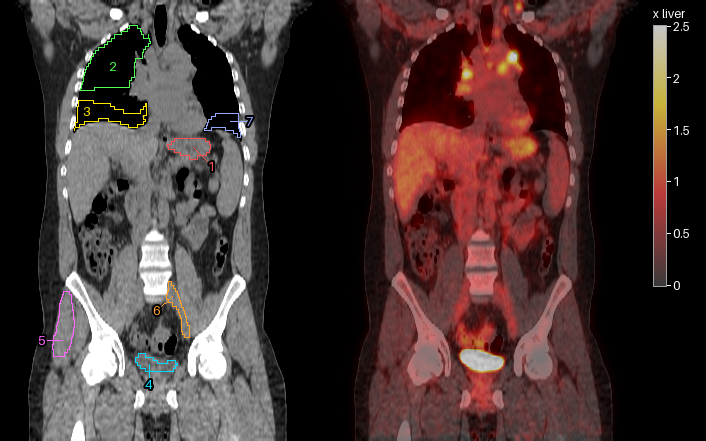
FDG PET/CT, coronal reformat; left: CT; right: fused PET/CT.
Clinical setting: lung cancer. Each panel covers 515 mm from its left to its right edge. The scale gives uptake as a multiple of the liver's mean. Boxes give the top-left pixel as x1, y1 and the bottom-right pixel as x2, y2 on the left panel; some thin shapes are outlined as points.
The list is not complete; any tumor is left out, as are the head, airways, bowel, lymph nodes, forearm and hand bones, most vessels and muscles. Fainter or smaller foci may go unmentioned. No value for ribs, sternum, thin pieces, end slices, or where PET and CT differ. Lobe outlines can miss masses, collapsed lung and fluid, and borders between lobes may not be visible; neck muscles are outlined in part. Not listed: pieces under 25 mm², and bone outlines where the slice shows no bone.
The plane lies in the middle of the trunk.
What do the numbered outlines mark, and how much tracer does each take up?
1: stomach with its contents, about 1.2 x liver
2: upper lobe of the right lung, about 0.2 x liver
3: lower lobe of the right lung, about 0.4 x liver
4: bladder, peak above the display maximum of 2.5 x liver
5: right gluteus medius, about 0.3 x liver
6: left iliac vein, about 0.7 x liver
7: lower lobe of the left lung, about 0.2 x liver
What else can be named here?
Liver: x1=67 y1=122 x2=157 y2=224; here 1.0 times the whole liver's mean
Middle lobe of the right lung: x1=80 y1=88 x2=144 y2=112; about 0.3 x liver
Upper lobe of the left lung: x1=178 y1=25 x2=238 y2=118; about 0.2 x liver
Pancreas: x1=172 y1=156 x2=193 y2=171; about 0.6 x liver
Spleen: x1=217 y1=131 x2=241 y2=215; about 0.6 x liver
Heart muscle: outline 190,100 195,100 196,103 199,103 205,116 204,127 201,130 197,130 196,133 178,133 177,130 173,130 172,125 175,125 176,128 193,128 197,124 197,116 194,109 190,108 189,105
Left atrium: x1=151 y1=91 x2=186 y2=124; about 0.6 x liver
Right atrium: x1=151 y1=116 x2=156 y2=121
Left ventricle: x1=174 y1=106 x2=197 y2=127; about 0.9 x liver
Aorta: x1=157 y1=191 x2=169 y2=227 and x1=163 y1=47 x2=181 y2=58; about 0.7 x liver
Right iliac vein: outline 138,278 142,281 140,302 128,327 126,327 127,313 131,306
IVC: x1=135 y1=163 x2=150 y2=234 and x1=138 y1=119 x2=159 y2=140; about 0.6 x liver
Portal or splenic vein: x1=112 y1=156 x2=129 y2=168
Pulmonary artery: x1=149 y1=63 x2=188 y2=83; about 1.0 x liver
Left gluteus medius: x1=237 y1=294 x2=257 y2=352; about 0.2 x liver
Left gluteus minimus: x1=225 y1=307 x2=240 y2=359; about 0.2 x liver
Right gluteus minimus: x1=74 y1=300 x2=88 y2=352; about 0.3 x liver
Left iliopsoas muscle: x1=176 y1=250 x2=227 y2=334 and x1=218 y1=369 x2=232 y2=402; about 0.2 x liver
Right iliopsoas muscle: x1=84 y1=247 x2=136 y2=331 and x1=89 y1=391 x2=92 y2=396; about 0.3 x liver
Left iliac bone and acetabulum: outline 235,275 239,275 242,278 244,287 238,296 232,300 227,310 225,324 220,335 221,349 218,349 217,352 206,352 202,359 196,359 194,374 190,374 187,371 190,347 195,338 198,335 202,335 211,322 214,321; about 0.4 x liver
Left pubis: x1=166 y1=391 x2=177 y2=409
Right iliac bone and acetabulum: outline 72,272 75,272 81,281 82,287 97,315 117,335 123,350 123,374 119,374 119,363 116,359 106,356 105,352 92,352 89,349 92,332 86,310 83,303 80,302 66,284 67,278; about 0.5 x liver
Right ischiopubic ramus: x1=134 y1=391 x2=143 y2=409
Left clavicle: x1=196 y1=13 x2=207 y2=21
Right clavicle: x1=111 y1=9 x2=120 y2=18
Left femur: x1=198 y1=350 x2=226 y2=381; about 0.1 x liver
Right femur: x1=81 y1=350 x2=115 y2=384 and x1=72 y1=419 x2=84 y2=440; about 0.3 x liver
Vertebrae (parts of three levels): x1=146 y1=231 x2=161 y2=240 and x1=140 y1=244 x2=169 y2=265 and x1=141 y1=272 x2=170 y2=293; about 0.6 x liver
Right ribs: x1=121 y1=25 x2=127 y2=30 and x1=101 y1=34 x2=110 y2=43 and x1=86 y1=53 x2=91 y2=62 and x1=78 y1=69 x2=83 y2=77 and x1=75 y1=84 x2=80 y2=90 and x1=72 y1=97 x2=77 y2=105 and x1=70 y1=116 x2=74 y2=127 and x1=65 y1=141 x2=70 y2=152 and x1=61 y1=166 x2=65 y2=174 and x1=63 y1=188 x2=66 y2=196
Left ribs: x1=191 y1=25 x2=198 y2=33 and x1=209 y1=38 x2=215 y2=46 and x1=226 y1=53 x2=232 y2=62 and x1=232 y1=72 x2=237 y2=80 and x1=234 y1=88 x2=238 y2=96 and x1=239 y1=103 x2=243 y2=115 and x1=239 y1=122 x2=245 y2=137 and x1=244 y1=147 x2=249 y2=159 and x1=244 y1=175 x2=247 y2=184 and x1=241 y1=197 x2=244 y2=205
A focus of increased uptake lies in the chest, left of the midline, next to the upper lobe of the left lung and the pulmonary artery, at x1=180 y1=50 x2=194 y2=68; peak above the display maximum of 2.5 x liver. A focus of increased uptake lies in the chest, right of the midline, next to the upper lobe of the right lung, at x1=136 y1=69 x2=146 y2=80; peak above the display maximum of 2.5 x liver. A focus of increased uptake lies in the lower neck, left of the midline, at x1=191 y1=3 x2=194 y2=8; up to 1.5 x liver. There is a focus of increased uptake in the chest, right of the midline (up to 1.4 x liver), at x1=135 y1=88 x2=137 y2=90.